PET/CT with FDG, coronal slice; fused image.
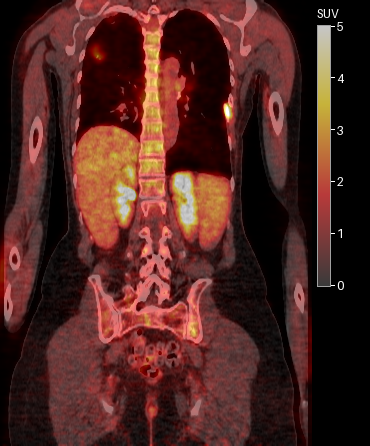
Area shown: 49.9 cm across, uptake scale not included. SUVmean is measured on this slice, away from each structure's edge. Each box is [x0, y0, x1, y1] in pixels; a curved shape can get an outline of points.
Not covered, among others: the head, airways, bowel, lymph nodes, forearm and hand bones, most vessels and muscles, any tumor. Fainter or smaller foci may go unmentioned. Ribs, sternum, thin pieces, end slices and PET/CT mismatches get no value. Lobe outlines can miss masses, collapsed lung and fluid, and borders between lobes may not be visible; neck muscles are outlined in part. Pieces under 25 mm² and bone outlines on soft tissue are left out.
The plane lies in the middle of the trunk.
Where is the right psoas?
At [133, 204, 140, 229].
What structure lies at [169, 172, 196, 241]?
Left kidney, SUVmean 4.5, above the liver.
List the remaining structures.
Right gluteus medius: [77, 283, 97, 344]; SUVmean 0.7
Right ribs: [103, 6, 134, 16] and [85, 28, 93, 40] and [142, 28, 143, 33] and [79, 51, 83, 63] and [77, 71, 81, 81] and [77, 96, 79, 108] and [75, 118, 79, 132] and [72, 142, 75, 155] and [73, 174, 75, 186] and [79, 214, 81, 222]
Sacrum: [113, 283, 187, 338] and [155, 287, 169, 304]; SUVmean 1.8
Left scapula: outline 246,0 252,0 256,8 243,26 242,44 249,45 249,50 248,53 242,55 240,53 241,32 238,26 231,21 222,20 220,17 224,15 231,21 240,21 246,12; SUVmean 1.1
Left ilium: [186, 277, 212, 342]; SUVmean 2.0
Liver: [75, 126, 138, 246]; SUVmean 2.5
Right humerus: [29, 116, 41, 162]; SUVmean 1.1
Left deep back muscles: [157, 0, 172, 10]; SUVmean 1.1
Right kidney: [110, 163, 134, 226]; SUVmean 3.9, above the liver
Right upper lobe: [80, 13, 143, 83]; SUVmean 0.7, well below the liver
Vertebrae (parts of 16 levels): [147, 6, 158, 14] and [135, 11, 148, 23] and [157, 15, 165, 33] and [143, 32, 160, 48] and [143, 49, 159, 63] and [145, 62, 157, 76] and [146, 77, 156, 91] and [143, 90, 158, 104] and [143, 105, 160, 121] and [141, 122, 162, 138] and [139, 139, 163, 156] and [139, 159, 164, 175] and [139, 178, 164, 198] and [141, 201, 165, 215] and [139, 227, 151, 254] and [159, 227, 170, 256] and [141, 244, 146, 258] and [144, 245, 170, 276] and [179, 251, 184, 258] and [128, 253, 131, 256] and [140, 266, 142, 276] and [166, 268, 170, 278] and [126, 272, 128, 276] and [143, 274, 166, 291]; SUVmean 2.7
Left humerus: [269, 92, 282, 134]; SUVmean 0.8
Right lower lobe: [77, 56, 145, 140]; SUVmean 0.6, well below the liver
Left ribs: [169, 11, 174, 16] and [208, 15, 219, 27] and [223, 37, 229, 50] and [229, 60, 232, 70] and [230, 77, 234, 85] and [229, 96, 232, 106] and [224, 107, 228, 123] and [228, 137, 231, 149] and [230, 178, 234, 190] and [227, 221, 229, 226]
Right ischium: [101, 397, 112, 413]
Left ischium: [190, 397, 201, 417]
Right ilium: [87, 274, 117, 342]; SUVmean 1.7
Spleen: [192, 174, 231, 250]; SUVmean 2.4, similar to the liver
Right gluteus maximus: [48, 317, 109, 445]; SUVmean 0.7
Right deep back muscles: [132, 0, 148, 10]; SUVmean 0.9
Pulmonary artery: [175, 79, 182, 87]
Left gluteus maximus: [194, 320, 256, 445]; SUVmean 0.6
Right scapula: outline 76,0 81,0 79,6 83,17 85,16 84,13 98,11 106,5 100,14 91,14 90,18 80,21 73,34 73,53 66,53 67,45 70,47 73,44 73,30 79,18
Left upper lobe: [159, 9, 229, 117]; SUVmean 0.4, well below the liver
Aorta: [162, 58, 178, 149]; SUVmean 1.7, below the liver
Left gluteus medius: [200, 292, 221, 338]; SUVmean 0.7
Left psoas: [169, 206, 177, 228]
Left lower lobe: [166, 86, 229, 177]; SUVmean 0.5, well below the liver
On PET there is increased uptake at [174, 174, 194, 226], in or next to the left kidney (peak above SUV 5, the top of the scale). On PET there is increased uptake at [116, 184, 135, 220] and [127, 167, 132, 177], in or next to the right kidney (highest among them: peak above SUV 5, the top of the scale).
Focal uptake at the edge of a left rib, at [224, 105, 230, 117]: peak above SUV 5, the top of the scale.